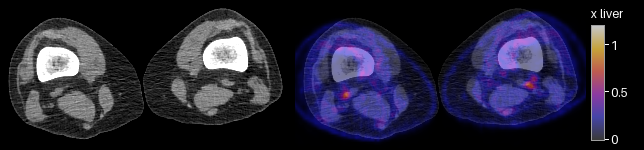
FDG PET/CT, transverse slice; CT on the left, PET fused with CT on the right.
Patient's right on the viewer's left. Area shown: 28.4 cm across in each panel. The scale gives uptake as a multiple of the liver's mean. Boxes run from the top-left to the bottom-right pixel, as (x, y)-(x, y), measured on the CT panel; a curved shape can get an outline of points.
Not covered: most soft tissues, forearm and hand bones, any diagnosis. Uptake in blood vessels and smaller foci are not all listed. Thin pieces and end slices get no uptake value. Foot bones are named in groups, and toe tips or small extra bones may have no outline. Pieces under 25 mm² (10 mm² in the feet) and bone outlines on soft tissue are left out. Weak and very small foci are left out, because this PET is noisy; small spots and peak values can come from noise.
The slice passes through the thighs.
The left femur is at (202, 37)-(247, 71), mean uptake 0.2 times the liver's. Right femur (36, 47)-(79, 81): mean uptake 0.2 times the liver's.